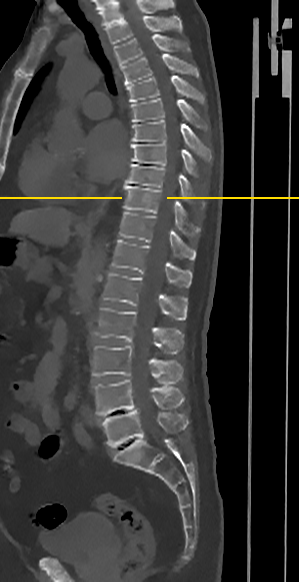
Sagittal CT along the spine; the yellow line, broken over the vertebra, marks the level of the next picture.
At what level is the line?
The line runs through the body of T10.
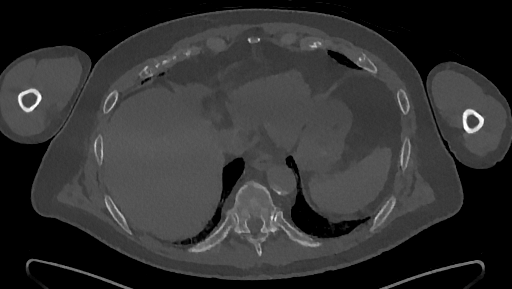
Transverse CT slice, bone window.
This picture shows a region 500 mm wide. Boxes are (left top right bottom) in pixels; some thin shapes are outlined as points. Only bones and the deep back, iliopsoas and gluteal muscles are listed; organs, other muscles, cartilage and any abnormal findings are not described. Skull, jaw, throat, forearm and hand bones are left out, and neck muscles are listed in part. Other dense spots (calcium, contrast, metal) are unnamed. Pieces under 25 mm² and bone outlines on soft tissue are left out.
Part of T9: (249 239 263 258). T10 vertebra: (230 181 280 234). The left 6th rib is at (355 55 376 74). Left 7th rib: (397 90 408 114). The left 8th rib is at (400 139 410 170). Left 9th rib: (369 196 394 231). Left 10th rib at outline 279,211 287,224 321,244 306,246 292,240 274,220. Right 6th rib: (140 65 153 77). Right 7th rib at (103 90 117 112). The right 8th rib is at (94 135 102 164). Right 9th rib: (104 195 131 234). Right 10th rib at outline 228,212 233,216 234,223 220,241 203,251 188,251 216,232 224,223. Left humerus: (462 107 484 134). Right humerus at (17 87 40 111). Left deep back muscles: (263 239 313 263). Right deep back muscles: (206 241 254 264).